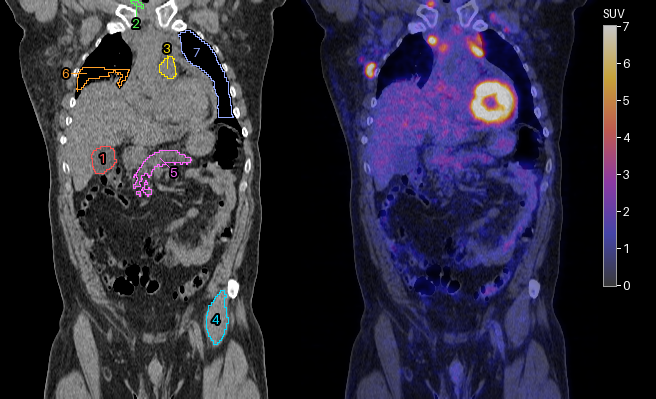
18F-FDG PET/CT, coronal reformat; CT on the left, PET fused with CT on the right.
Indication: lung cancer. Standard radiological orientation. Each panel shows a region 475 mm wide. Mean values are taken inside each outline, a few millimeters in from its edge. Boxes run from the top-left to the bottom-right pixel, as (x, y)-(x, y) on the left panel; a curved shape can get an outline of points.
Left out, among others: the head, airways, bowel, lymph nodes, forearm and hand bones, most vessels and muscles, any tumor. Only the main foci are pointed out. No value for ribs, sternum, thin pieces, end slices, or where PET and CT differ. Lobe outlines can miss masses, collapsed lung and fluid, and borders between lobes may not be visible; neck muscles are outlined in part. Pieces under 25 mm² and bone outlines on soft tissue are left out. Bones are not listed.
The plane lies in the middle of the trunk.
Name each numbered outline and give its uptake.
1: gallbladder, SUVmean about 1.4
2: right thyroid lobe
3: pulmonary artery, SUVmean about 1.4
4: left iliopsoas, SUVmean about 0.8
5: pancreas, SUVmean about 1.7
6: right middle lobe, SUVmean about 0.4
7: left upper lobe, SUVmean about 0.6
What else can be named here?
Liver: (65, 82)-(185, 190); SUVmean about 1.9
Left lower lobe: (216, 118)-(240, 130)
Right upper lobe: (82, 34)-(130, 68); SUVmean about 0.5
Stomach: (185, 131)-(214, 156) and (138, 152)-(144, 156); SUVmean about 1.6
Left thyroid lobe: (144, 0)-(160, 10)
Myocardium: outline (181, 77) (197, 77) (207, 84) (210, 113) (202, 123) (194, 123) (192, 125) (191, 123) (176, 121) (168, 115) (161, 104) (161, 101) (167, 101) (175, 111) (192, 120) (197, 120) (204, 115) (205, 101) (202, 88) (199, 85) (196, 83) (184, 83) (179, 87) (171, 87) (170, 82); SUVmean about 4.5
Right atrium: (121, 73)-(151, 115); SUVmean about 2.0
Left ventricle: (161, 84)-(204, 119); SUVmean about 6.2
Right ventricle: (152, 101)-(174, 123); SUVmean about 1.7
Aorta: (135, 37)-(163, 95); SUVmean about 1.5
Left external iliac or femoral artery: (192, 322)-(202, 347); SUVmean about 1.2
Left femoral vein: (189, 330)-(195, 344)
Portal and splenic vein: (155, 165)-(160, 169)
Focal uptake in the chest, right of the midline, next to a right rib, at (63, 62)-(75, 78): peak over SUV 7, where the scale ends. Focal uptake in the chest, right of the midline, next to the aorta and the right upper lobe, at (125, 34)-(144, 50): peak over SUV 7, where the scale ends. A focus of increased uptake lies in the chest, left of the midline, next to the left upper lobe, at (163, 32)-(184, 57); peak over SUV 7, where the scale ends. A focus of increased uptake lies in the lower neck or upper chest, right of the midline, next to the right clavicle and the right thyroid lobe, at (125, 0)-(133, 6); peak SUV 5.1 in this picture. A focus of increased uptake lies in the chest, left of the midline, at (203, 28)-(206, 31); peak SUV 3.5 in this picture. A focus of increased uptake lies in the lower neck or upper chest, left of the midline, at (189, 13)-(193, 18); peak SUV 3.2 in this picture.